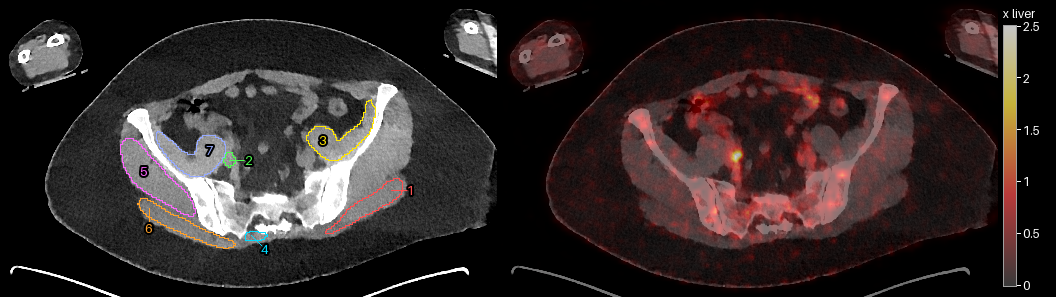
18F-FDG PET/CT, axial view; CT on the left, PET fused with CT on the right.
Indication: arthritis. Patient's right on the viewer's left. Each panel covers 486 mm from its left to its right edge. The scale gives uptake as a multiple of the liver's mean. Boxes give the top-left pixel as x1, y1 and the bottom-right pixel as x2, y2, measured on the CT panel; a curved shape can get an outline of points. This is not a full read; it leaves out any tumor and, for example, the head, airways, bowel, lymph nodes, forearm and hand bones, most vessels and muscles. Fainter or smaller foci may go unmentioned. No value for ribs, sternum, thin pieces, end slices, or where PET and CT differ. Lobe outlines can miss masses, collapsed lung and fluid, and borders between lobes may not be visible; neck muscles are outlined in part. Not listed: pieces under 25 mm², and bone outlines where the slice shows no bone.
Pelvis.
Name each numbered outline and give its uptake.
1: left gluteus maximus, mean uptake 0.2 times the liver's
2: right iliac vein
3: left iliopsoas, mean uptake 0.2 times the liver's
4: right deep back muscles
5: right gluteus medius, mean uptake 0.2 times the liver's
6: right gluteus maximus, mean uptake 0.2 times the liver's
7: right iliopsoas, mean uptake 0.2 times the liver's
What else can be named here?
Left iliac artery: x1=302 y1=132 x2=307 y2=140
Right iliac artery: x1=225 y1=140 x2=233 y2=151
Left iliac vein: x1=302 y1=148 x2=315 y2=162
Left gluteus medius: x1=350 y1=103 x2=410 y2=196; mean uptake 0.2 times the liver's
Left ilium: outline 381,84 394,85 397,90 386,100 374,138 352,163 345,205 331,221 323,224 327,173 336,163 348,160 369,135; mean uptake 0.6 times the liver's
Right ilium: outline 137,108 147,110 153,139 162,155 184,176 208,182 223,235 201,224 189,189 155,158 141,131 128,121 128,114; mean uptake 0.5 times the liver's
Sacrum: x1=209 y1=173 x2=326 y2=238; mean uptake 0.5 times the liver's